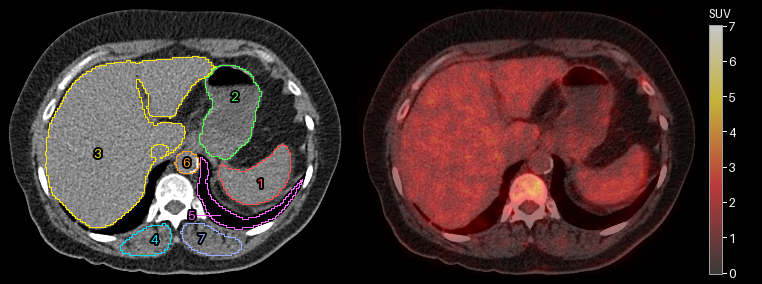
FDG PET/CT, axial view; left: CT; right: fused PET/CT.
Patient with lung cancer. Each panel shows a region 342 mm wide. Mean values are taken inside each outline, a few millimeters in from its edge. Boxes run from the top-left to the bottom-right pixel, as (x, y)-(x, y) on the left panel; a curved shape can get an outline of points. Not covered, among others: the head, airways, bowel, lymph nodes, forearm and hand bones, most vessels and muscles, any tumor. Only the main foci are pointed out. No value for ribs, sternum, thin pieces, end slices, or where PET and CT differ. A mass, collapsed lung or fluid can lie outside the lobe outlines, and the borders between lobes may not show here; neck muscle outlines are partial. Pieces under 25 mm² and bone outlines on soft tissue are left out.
Lower chest and upper abdomen.
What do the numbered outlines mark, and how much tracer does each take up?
1: spleen, SUVmean 2.0, similar to the liver
2: stomach, SUVmean 1.1, below the liver
3: liver, SUVmean 2.1
4: right deep back muscles, SUVmean 0.6
5: left lower lobe
6: aorta, SUVmean 1.2, below the liver
7: left deep back muscles, SUVmean 0.6
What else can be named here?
Right lower lobe: outline (162, 165) (164, 167) (155, 179) (153, 195) (141, 221) (124, 232) (109, 233) (112, 226) (135, 210) (145, 198) (152, 174)
Inferior vena cava: (152, 145)-(167, 158)
Vertebra: (156, 174)-(191, 227); SUVmean 3.2
Right ribs: (60, 77)-(68, 87) and (43, 99)-(54, 118) and (39, 166)-(47, 193) and (147, 205)-(157, 221) and (88, 233)-(113, 241)
Left ribs: (288, 80)-(299, 93) and (305, 116)-(312, 127) and (303, 165)-(312, 185) and (192, 201)-(205, 218) and (246, 222)-(273, 233)